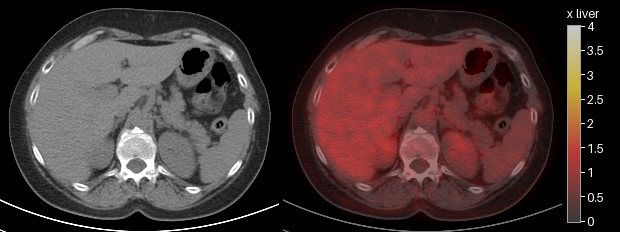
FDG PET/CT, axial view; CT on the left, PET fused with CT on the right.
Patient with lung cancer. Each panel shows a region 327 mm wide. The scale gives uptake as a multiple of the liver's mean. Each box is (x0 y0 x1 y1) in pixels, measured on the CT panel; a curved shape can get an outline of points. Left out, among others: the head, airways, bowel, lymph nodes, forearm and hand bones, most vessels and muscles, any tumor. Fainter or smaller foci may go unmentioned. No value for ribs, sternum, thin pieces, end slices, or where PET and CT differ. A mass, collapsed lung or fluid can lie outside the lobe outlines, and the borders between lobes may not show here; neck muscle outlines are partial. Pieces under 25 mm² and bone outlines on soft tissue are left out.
Abdomen.
[{"structure": "left adrenal gland", "location": "(157 117 170 127)"}, {"structure": "right adrenal gland", "location": "(112 117 124 131)"}, {"structure": "left kidney", "location": "(159 132 193 177)", "uptake": "mean uptake 0.9 times the liver's"}, {"structure": "right kidney", "location": "(93 141 112 167)"}, {"structure": "liver", "location": "(34 39 193 181)", "uptake": "here 1.0 times the whole liver's mean"}, {"structure": "pancreas", "location": "outline 172,89 179,91 184,101 181,114 187,121 201,124 206,131 209,137 207,145 196,144 188,131 177,129 162,116 163,101 169,100", "uptake": "mean uptake 0.6 times the liver's"}, {"structure": "spleen", "location": "(199 109 248 182)", "uptake": "mean uptake 0.7 times the liver's"}, {"structure": "stomach", "location": "(176 46 213 86)", "uptake": "mean uptake 0.5 times the liver's"}, {"structure": "aorta", "location": "(132 109 152 127)", "uptake": "mean uptake 0.8 times the liver's"}, {"structure": "inferior vena cava", "location": "(113 104 131 116)"}, {"structure": "portal and splenic vein", "location": "(96 85 117 96)"}, {"structure": "left deep back muscles", "location": "(143 180 189 208)", "uptake": "mean uptake 0.3 times the liver's"}, {"structure": "right deep back muscles", "location": "(83 181 133 206)", "uptake": "mean uptake 0.4 times the liver's"}, {"structure": "vertebra", "location": "(117 135 157 183)", "uptake": "mean uptake 0.6 times the liver's"}, {"structure": "right ribs", "location": "(43 59 53 72) and (30 87 37 104) and (33 146 43 164) and (105 169 116 175) and (73 183 87 190)"}, {"structure": "left ribs", "location": "(228 52 233 58) and (238 74 246 86) and (248 109 253 123) and (228 160 241 176) and (157 165 171 175) and (186 187 199 192)"}]